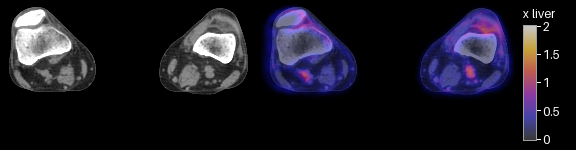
18F-FDG PET/CT, transverse slice; left: CT; right: fused PET/CT.
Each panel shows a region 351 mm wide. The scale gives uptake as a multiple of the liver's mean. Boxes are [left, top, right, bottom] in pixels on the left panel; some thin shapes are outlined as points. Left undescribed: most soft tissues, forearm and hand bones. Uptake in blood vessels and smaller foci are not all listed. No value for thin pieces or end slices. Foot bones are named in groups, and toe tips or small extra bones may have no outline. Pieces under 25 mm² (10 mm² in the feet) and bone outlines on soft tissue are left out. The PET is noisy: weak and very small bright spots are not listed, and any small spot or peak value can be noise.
Level of the knees.
The left femur is at [193, 32, 235, 63], about 0.2 x liver. Right femur [16, 26, 70, 64]: about 0.2 x liver. Right kneecap, [16, 10, 44, 26], about 0.3 x liver.